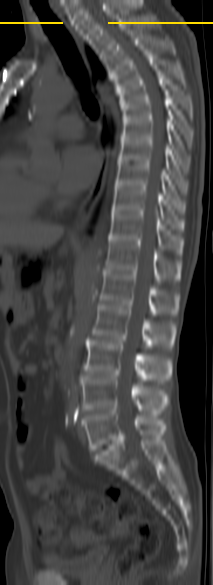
The yellow line on this side view shows where the following axial slice lies.
Level: T1.
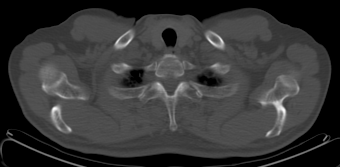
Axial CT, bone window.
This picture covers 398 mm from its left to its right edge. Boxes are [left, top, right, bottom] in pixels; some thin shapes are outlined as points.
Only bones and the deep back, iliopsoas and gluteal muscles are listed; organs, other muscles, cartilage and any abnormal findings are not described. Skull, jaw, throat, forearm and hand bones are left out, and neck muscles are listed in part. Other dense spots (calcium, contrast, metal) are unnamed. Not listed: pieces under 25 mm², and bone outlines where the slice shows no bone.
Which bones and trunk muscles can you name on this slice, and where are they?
Anatomy:
Part of C7: [162, 54, 176, 59]
T1 vertebra: [155, 60, 183, 77]
Part of T2: outline 156,82 169,96 175,93 181,82 199,96 198,101 186,96 177,98 174,106 176,128 173,130 170,128 167,104 161,97 145,102 140,100
Left 1st rib: [209, 63, 228, 73] and [184, 62, 194, 68]
Left 2nd rib: [190, 82, 235, 97]
Right 1st rib: [112, 63, 131, 73] and [144, 63, 154, 70]
Right 2nd rib: [113, 84, 152, 98]
Left clavicle: [206, 31, 225, 50]
Right clavicle: [114, 31, 132, 50]
Left humerus: [282, 70, 299, 83]
Right humerus: [38, 63, 65, 91]
Left scapula: [257, 75, 299, 136]
Right scapula: outline 65,77 70,83 80,86 87,96 85,99 67,100 62,104 61,116 71,129 69,132 61,131 50,120 49,113 59,99 47,92
Left deep back muscles: [177, 100, 202, 125]
Right deep back muscles: [139, 100, 165, 124]